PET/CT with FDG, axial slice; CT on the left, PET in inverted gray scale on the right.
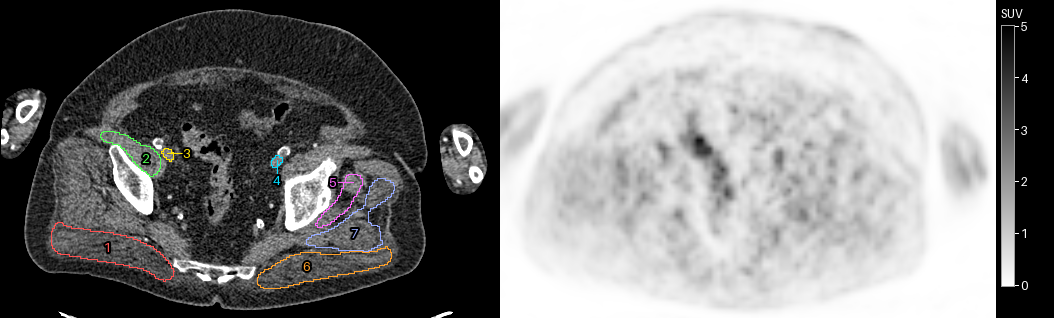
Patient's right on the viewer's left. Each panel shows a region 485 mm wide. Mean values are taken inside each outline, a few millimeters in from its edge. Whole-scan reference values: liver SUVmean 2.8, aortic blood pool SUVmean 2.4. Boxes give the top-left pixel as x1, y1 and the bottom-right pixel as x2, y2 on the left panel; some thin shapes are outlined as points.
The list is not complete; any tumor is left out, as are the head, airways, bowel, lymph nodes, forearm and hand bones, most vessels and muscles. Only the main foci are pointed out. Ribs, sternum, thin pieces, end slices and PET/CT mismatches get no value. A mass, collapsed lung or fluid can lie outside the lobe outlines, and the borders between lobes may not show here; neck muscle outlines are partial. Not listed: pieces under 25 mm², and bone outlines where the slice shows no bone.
Pelvic level.
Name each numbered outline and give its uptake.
1: right gluteus maximus, SUVmean 0.7
2: right iliopsoas, SUVmean 1.0
3: right external iliac vein
4: left external iliac vein
5: left gluteus minimus, SUVmean 1.2
6: left gluteus maximus, SUVmean 0.7
7: left gluteus medius, SUVmean 1.2
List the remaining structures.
Left external iliac artery: x1=278 y1=146 x2=290 y2=156
Right external iliac artery: x1=152 y1=138 x2=163 y2=148
Right gluteus medius: x1=58 y1=154 x2=114 y2=228 and x1=124 y1=223 x2=136 y2=230; SUVmean 1.2
Right gluteus minimus: outline 89,148 96,148 102,154 111,184 131,208 114,204 98,187 86,164; SUVmean 1.3
Left iliopsoas: x1=283 y1=142 x2=351 y2=174; SUVmean 1.2
Left ilium and acetabulum: x1=284 y1=160 x2=336 y2=230; SUVmean 1.5
Right ilium: x1=109 y1=145 x2=153 y2=214; SUVmean 1.6
Sacrum: x1=174 y1=260 x2=254 y2=282; SUVmean 1.1
Further areas of uptake in the abdomen or pelvis: x1=196 y1=139 x2=202 y2=143; peak SUV 4.7 in this picture.